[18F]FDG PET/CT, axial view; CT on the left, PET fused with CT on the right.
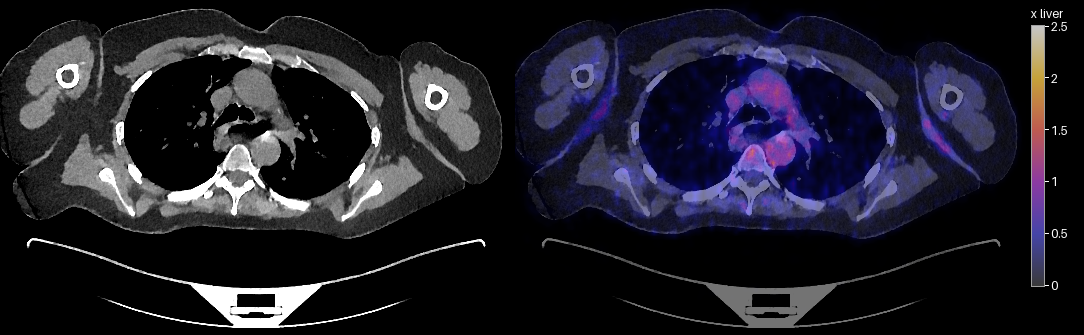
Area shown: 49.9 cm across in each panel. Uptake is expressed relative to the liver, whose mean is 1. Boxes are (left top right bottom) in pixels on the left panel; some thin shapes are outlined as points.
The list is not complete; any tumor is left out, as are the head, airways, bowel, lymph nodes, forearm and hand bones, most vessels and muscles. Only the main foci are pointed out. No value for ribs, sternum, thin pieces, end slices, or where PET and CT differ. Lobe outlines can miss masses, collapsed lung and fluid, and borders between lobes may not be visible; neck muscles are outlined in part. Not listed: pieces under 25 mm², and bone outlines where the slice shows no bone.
Chest.
The lower lobe of the left lung is at (261 146 343 198), about 0.3 x liver. Lower lobe of the right lung (138 147 223 191): about 0.2 x liver. The upper lobe of the left lung is at (272 66 372 180), about 0.2 x liver. The upper lobe of the right lung is at (124 54 251 168), about 0.2 x liver. Aorta, (233 69 274 105) and (252 138 280 165), about 0.9 x liver. Pulmonary artery: (278 121 291 141). Left paraspinal muscles (240 192 273 214): about 0.4 x liver. The right paraspinal muscles are at (200 192 230 211), about 0.4 x liver. Left humerus, (425 84 449 109), about 0.2 x liver. Right humerus, (55 63 79 88), about 0.2 x liver. Left scapula: (342 181 381 220). Right scapula: outline 104,169 111,170 115,186 119,190 123,202 132,210 132,215 129,214 115,190 100,179 101,170. The sternum is at (238 47 271 63). Vertebrae (parts of two levels), (224 146 254 172) and (219 176 229 186) and (244 180 252 186) and (216 183 240 214) and (204 189 215 198), about 0.9 x liver. The right ribs are at (132 70 151 90) and (117 121 123 143) and (127 164 142 182) and outline 220,167 221,175 201,195 188,200 167,200 167,193 199,186 211,178. Left ribs: (297 56 316 70) and (351 90 367 109) and (372 125 379 144) and (351 162 365 184) and outline 256,169 262,184 275,195 294,201 310,201 312,204 307,209 297,209 273,200 266,189 254,180 253,172.